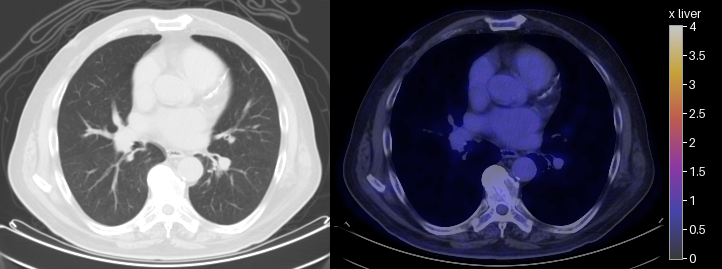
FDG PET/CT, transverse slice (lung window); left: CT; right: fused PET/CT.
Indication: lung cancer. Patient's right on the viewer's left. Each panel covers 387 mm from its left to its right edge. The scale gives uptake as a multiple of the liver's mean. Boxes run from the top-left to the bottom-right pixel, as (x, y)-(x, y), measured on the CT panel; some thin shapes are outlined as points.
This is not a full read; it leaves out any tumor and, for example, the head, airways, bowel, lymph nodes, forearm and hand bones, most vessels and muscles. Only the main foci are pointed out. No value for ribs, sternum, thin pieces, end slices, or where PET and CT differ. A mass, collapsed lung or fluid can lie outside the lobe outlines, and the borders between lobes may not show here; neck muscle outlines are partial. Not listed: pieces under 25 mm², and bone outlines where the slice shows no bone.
The slice passes through the chest.
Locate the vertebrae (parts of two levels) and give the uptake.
At (140, 173)-(196, 231) and (164, 221)-(171, 233); mean uptake 0.5 times the liver's.
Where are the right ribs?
At (52, 85)-(65, 108) and (49, 130)-(57, 156) and (55, 174)-(70, 203) and outline (150, 199) (151, 210) (129, 231) (108, 234) (91, 228) (91, 223) (106, 228) (126, 224) (142, 211).
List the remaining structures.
Right upper lobe: outline (133, 35) (160, 36) (156, 39) (134, 41) (108, 57) (94, 59) (78, 71) (94, 50) (112, 40)
Right middle lobe: (57, 37)-(160, 161); mean uptake 0.2 times the liver's
Right deep back muscles: (135, 224)-(163, 240); mean uptake 0.4 times the liver's
Right lower lobe: (61, 142)-(165, 226); mean uptake 0.2 times the liver's
Right atrium: (133, 59)-(157, 98); mean uptake 0.8 times the liver's
Right ventricle: (171, 48)-(219, 87); mean uptake 0.7 times the liver's
Right scapula: (33, 175)-(50, 191)
Left upper lobe: (192, 35)-(280, 158); mean uptake 0.2 times the liver's
Left lower lobe: (189, 153)-(277, 225); mean uptake 0.2 times the liver's
Left ribs: (257, 59)-(275, 83) and (280, 109)-(287, 132) and (274, 154)-(285, 182) and (182, 200)-(199, 222) and outline (260, 208) (263, 209) (258, 217) (239, 232) (227, 233) (214, 230) (218, 226) (238, 224)
Left deep back muscles: (173, 225)-(205, 242); mean uptake 0.3 times the liver's
Left atrium: (152, 109)-(203, 144); mean uptake 0.8 times the liver's
Aorta: (155, 74)-(187, 102) and (178, 156)-(202, 181); mean uptake 0.8 times the liver's
Sternum: (155, 18)-(184, 30)
Pulmonary artery: (124, 132)-(136, 141) and (223, 160)-(227, 164)